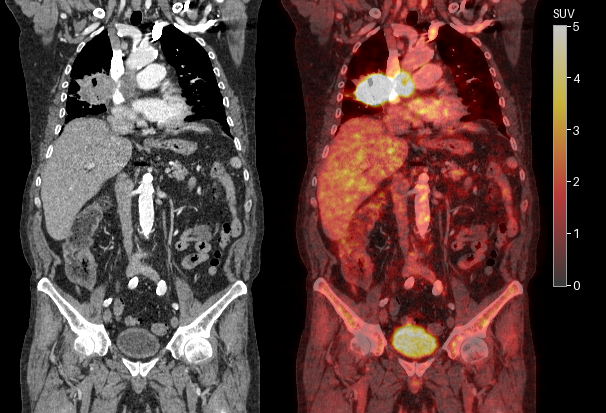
FDG PET/CT, coronal view; left: CT; right: fused PET/CT.
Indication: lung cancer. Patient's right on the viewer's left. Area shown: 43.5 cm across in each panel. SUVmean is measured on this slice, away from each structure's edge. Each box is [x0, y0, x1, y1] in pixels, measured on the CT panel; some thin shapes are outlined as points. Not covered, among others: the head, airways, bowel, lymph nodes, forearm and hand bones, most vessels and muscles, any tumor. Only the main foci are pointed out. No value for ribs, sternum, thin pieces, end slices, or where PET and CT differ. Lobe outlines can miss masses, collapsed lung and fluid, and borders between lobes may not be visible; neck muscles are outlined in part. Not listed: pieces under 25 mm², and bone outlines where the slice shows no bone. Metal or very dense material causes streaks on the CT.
The plane lies in the middle of the trunk.
Outlined structures:
- Urinary bladder: [116, 328, 158, 356]; peak over SUV 5, where the scale ends
- Liver: [40, 117, 131, 239] and [184, 125, 200, 130]; SUVmean about 2.2
- Left lower lobe: outline 210,112 224,113 230,135 223,130 220,122 214,119 185,119 194,114 200,116
- Right middle lobe: [65, 92, 105, 121]; SUVmean about 0.6
- Left upper lobe: [162, 25, 223, 115]; SUVmean about 0.6
- Right upper lobe: [68, 30, 112, 91]; SUVmean about 0.6
- Pancreas: [169, 161, 187, 179]; SUVmean about 2.0
- Spleen: [230, 156, 240, 166]
- Stomach: [153, 139, 196, 155]; SUVmean about 1.5
- Right thyroid lobe: [124, 8, 130, 16]
- Myocardium: [157, 89, 187, 128]; SUVmean about 1.3
- Left atrium: [132, 96, 163, 121]; SUVmean about 2.5
- Right atrium: [112, 102, 137, 123]; SUVmean about 1.9
- Left ventricle: [157, 98, 178, 123]; SUVmean about 2.2
- Aorta: [138, 180, 153, 235] and [127, 46, 155, 70]; SUVmean about 1.9
- Left iliac artery: [157, 279, 166, 294] and [171, 302, 177, 308]
- Right iliac artery: [129, 276, 137, 288] and [103, 298, 109, 305]
- Left iliac vein: [139, 263, 158, 280]; SUVmean about 1.3
- Left external iliac vein: [171, 317, 177, 327]
- Right common iliac vein: [126, 263, 138, 275]; SUVmean about 1.6
- Right iliac vein: [102, 308, 109, 322]
- Inferior vena cava: [115, 173, 137, 260] and [107, 115, 132, 145]; SUVmean about 1.6
- Portal and splenic vein: [86, 162, 94, 168] and [165, 167, 169, 172]
- Pulmonary artery: [136, 64, 163, 87]; SUVmean about 1.7
- Left gluteus medius: [231, 301, 243, 339]; SUVmean about 1.3
- Right gluteus medius: [37, 309, 47, 333]; SUVmean about 1.1
- Left gluteus minimus: [218, 304, 234, 343]; SUVmean about 1.0
- Right gluteus minimus: [43, 294, 60, 333]; SUVmean about 1.1
- Left iliopsoas: [177, 281, 229, 324] and [200, 354, 219, 385]; SUVmean about 0.9
- Right iliopsoas: [59, 289, 101, 323] and [63, 354, 78, 376]; SUVmean about 0.9
- Left ilium and acetabulum: outline 237,280 244,284 246,291 226,304 212,322 208,335 191,340 185,353 178,357 174,357 169,352 163,352 178,327 186,326 194,321 210,306 219,301; SUVmean about 1.9
- Left pubic bone: [140, 357, 158, 376]; SUVmean about 1.8
- Right ilium and acetabulum: outline 43,277 48,279 54,290 85,321 103,326 111,343 111,350 104,354 98,354 92,350 83,337 71,329 68,319 60,311 54,300 46,292 38,290 37,284; SUVmean about 1.7
- Right pubic bone: [121, 357, 137, 376]; SUVmean about 1.6
- Right clavicle: [93, 7, 103, 17]
- Left femur: [185, 337, 211, 362] and [220, 411, 226, 412]; SUVmean about 0.9
- Right femur: [74, 336, 92, 355]; SUVmean about 0.9
- Left humerus: [216, 0, 222, 1]
- Right ribs: [91, 26, 103, 35] and [77, 42, 83, 50] and [65, 64, 70, 73] and [62, 81, 67, 87] and [61, 92, 65, 100] and [59, 107, 64, 117] and [54, 124, 60, 133] and [46, 145, 51, 156] and [35, 177, 39, 185]
- Left ribs: [174, 23, 189, 31] and [196, 37, 203, 45] and [209, 51, 213, 58] and [213, 67, 219, 75] and [218, 82, 223, 88] and [223, 96, 228, 106] and [227, 116, 232, 125] and [235, 137, 239, 149] and [244, 169, 248, 179] and [246, 199, 250, 207]
Increased uptake in the chest, right of the midline, next to the right middle lobe covers [78, 69, 137, 106] (peak over SUV 5, where the scale ends). There is a focus of increased uptake in the chest, left of the midline (peak SUV 3.5 in this picture), at [154, 29, 158, 33].